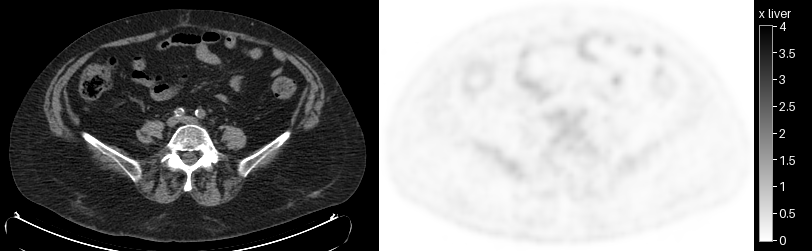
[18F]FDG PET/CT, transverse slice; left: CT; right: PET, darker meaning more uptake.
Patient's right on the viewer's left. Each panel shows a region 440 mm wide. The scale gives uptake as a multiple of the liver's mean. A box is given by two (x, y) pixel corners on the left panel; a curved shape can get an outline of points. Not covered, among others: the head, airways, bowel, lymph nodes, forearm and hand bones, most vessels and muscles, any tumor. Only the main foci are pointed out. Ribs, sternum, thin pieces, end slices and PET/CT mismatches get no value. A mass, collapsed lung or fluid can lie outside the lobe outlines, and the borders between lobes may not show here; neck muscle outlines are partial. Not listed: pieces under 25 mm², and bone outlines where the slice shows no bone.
Lower abdomen, at the iliac crests.
Left common iliac artery at (195, 108)-(204, 118). The right common iliac artery is at (174, 108)-(184, 116). Left common iliac vein: (180, 116)-(197, 124). The right common iliac vein is at (167, 116)-(177, 126). Left deep back muscles (194, 173)-(239, 204): mean uptake 0.3 times the liver's. The right deep back muscles are at (141, 166)-(183, 201), mean uptake 0.3 times the liver's. Right gluteus medius, outline (89, 148) (112, 159) (121, 168) (124, 175) (120, 176) (96, 162) (90, 156), mean uptake 0.3 times the liver's. The left psoas is at (222, 127)-(244, 148), mean uptake 0.2 times the liver's. Right psoas (139, 121)-(163, 143): mean uptake 0.3 times the liver's. Left ilium at outline (287, 132) (287, 138) (278, 147) (245, 175) (241, 174) (239, 168) (243, 160). The right ilium is at outline (84, 134) (136, 162) (140, 177) (134, 181) (113, 159) (86, 140), mean uptake 0.7 times the liver's. Vertebra outline (187, 125) (203, 129) (215, 150) (223, 156) (208, 165) (201, 164) (195, 168) (189, 175) (190, 188) (185, 190) (187, 173) (182, 168) (169, 165) (172, 154) (186, 166) (192, 166) (204, 153) (199, 149) (173, 149) (168, 144) (176, 131): mean uptake 0.6 times the liver's.